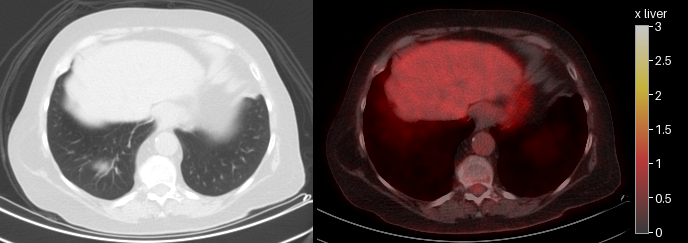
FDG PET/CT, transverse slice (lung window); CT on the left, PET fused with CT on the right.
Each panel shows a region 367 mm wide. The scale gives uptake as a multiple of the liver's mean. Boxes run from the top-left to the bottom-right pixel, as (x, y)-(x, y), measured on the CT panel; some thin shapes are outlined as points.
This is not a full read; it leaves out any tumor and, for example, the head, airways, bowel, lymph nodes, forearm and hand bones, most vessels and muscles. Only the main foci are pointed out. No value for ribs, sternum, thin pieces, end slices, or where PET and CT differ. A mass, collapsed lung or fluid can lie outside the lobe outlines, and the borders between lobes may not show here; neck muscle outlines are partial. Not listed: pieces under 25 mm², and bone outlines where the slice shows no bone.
Lower chest and upper abdomen.
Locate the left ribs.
At (250, 65)-(259, 80) and (266, 100)-(271, 111) and (268, 135)-(274, 153) and (237, 179)-(252, 193) and (185, 192)-(197, 198).
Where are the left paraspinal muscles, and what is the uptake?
At (165, 200)-(214, 216); about 0.2 x liver.
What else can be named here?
Right paraspinal muscles: (111, 202)-(157, 219); about 0.2 x liver
Right ribs: (55, 69)-(60, 74) and (44, 98)-(47, 111) and (42, 133)-(47, 149) and (61, 176)-(77, 190) and (115, 193)-(134, 205)
Stomach with its contents: (188, 83)-(199, 98) and (178, 109)-(187, 117) and (192, 102)-(196, 109)
Vertebra: (142, 158)-(182, 203)
Lower lobe of the left lung: (174, 95)-(269, 196); about 0.2 x liver
Liver: (70, 41)-(203, 118); here 0.9 times the whole liver's mean
Lower lobe of the right lung: (47, 67)-(155, 199); about 0.2 x liver
IVC: (123, 107)-(146, 118)
Aorta: (155, 132)-(178, 155); about 0.5 x liver